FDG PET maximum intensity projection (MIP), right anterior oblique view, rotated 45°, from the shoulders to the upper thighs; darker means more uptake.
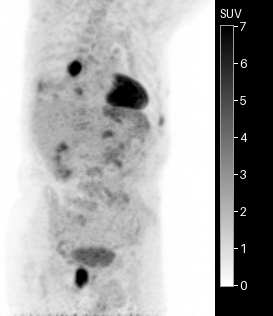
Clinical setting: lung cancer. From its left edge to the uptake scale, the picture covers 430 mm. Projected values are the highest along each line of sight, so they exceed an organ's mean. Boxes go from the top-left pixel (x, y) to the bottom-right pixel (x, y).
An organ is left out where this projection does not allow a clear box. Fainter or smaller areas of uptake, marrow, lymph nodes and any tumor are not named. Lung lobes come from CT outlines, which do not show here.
From top to bottom:
- Heart: (75, 60) to (149, 117); peak above the display maximum of SUV 7
- Stomach with its contents: (92, 97) to (156, 177); SUV up to 5.2 here
- Left kidney: (93, 124) to (130, 174); SUV up to 5.1 here
- Right kidney: (44, 132) to (79, 183); SUV up to 5.4 here
- Bladder: (68, 243) to (117, 271); SUV up to 5.3 here
Increased uptake in the chest, right of the midline covers (64, 54) to (99, 81) (peak above the display maximum of SUV 7). Focal uptake in the chest, right of the midline, at (72, 86) to (84, 100): SUV up to 4.9 here. Focal uptake over the lower lobe of the right lung, at (36, 81) to (44, 92): SUV up to 3.9 here.
Further areas of uptake project over the abdomen or pelvis at (73, 266) to (89, 288); peak above the display maximum of SUV 7.